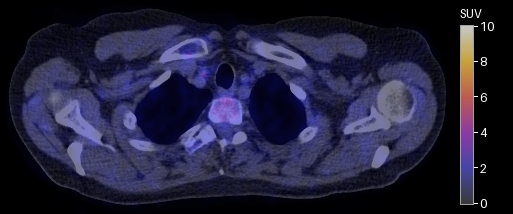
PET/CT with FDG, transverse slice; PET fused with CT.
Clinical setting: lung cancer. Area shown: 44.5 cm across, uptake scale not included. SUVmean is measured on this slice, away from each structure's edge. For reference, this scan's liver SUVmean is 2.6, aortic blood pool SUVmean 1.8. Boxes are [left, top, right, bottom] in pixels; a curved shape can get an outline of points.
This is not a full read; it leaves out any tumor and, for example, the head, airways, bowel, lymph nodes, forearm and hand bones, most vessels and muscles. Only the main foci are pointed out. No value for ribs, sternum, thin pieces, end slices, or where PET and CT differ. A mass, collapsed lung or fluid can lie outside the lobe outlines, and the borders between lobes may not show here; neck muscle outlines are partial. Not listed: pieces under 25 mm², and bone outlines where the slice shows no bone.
Level of the thoracic inlet.
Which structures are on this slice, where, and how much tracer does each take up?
[{"structure": "left upper lobe", "location": "[251, 75, 304, 142]", "uptake": "SUVmean 0.6, well below the liver"}, {"structure": "right upper lobe", "location": "[137, 75, 210, 142]", "uptake": "SUVmean 0.7, well below the liver"}, {"structure": "left deep back muscles", "location": "[228, 146, 262, 172]", "uptake": "SUVmean 0.9"}, {"structure": "right deep back muscles", "location": "[183, 144, 217, 172]", "uptake": "SUVmean 0.8"}, {"structure": "left clavicle", "location": "[253, 42, 306, 69]", "uptake": "SUVmean 0.9"}, {"structure": "right clavicle", "location": "[158, 39, 206, 62]", "uptake": "SUVmean 1.6"}, {"structure": "left humerus", "location": "[374, 79, 416, 124]", "uptake": "SUVmean 0.5"}, {"structure": "right humerus", "location": "[47, 90, 66, 110]"}, {"structure": "left scapula", "location": "[344, 104, 391, 133] and [372, 146, 389, 166]", "uptake": "SUVmean 1.0"}, {"structure": "right scapula", "location": "outline 68,99 75,100 81,116 101,132 98,143 88,141 82,147 82,174 76,170 67,152 76,133 55,118 55,110", "uptake": "SUVmean 1.2"}, {"structure": "vertebrae (parts of two levels)", "location": "[209, 98, 242, 123] and [186, 126, 214, 152] and [235, 132, 244, 137] and [218, 135, 245, 151]", "uptake": "SUVmean 2.6"}, {"structure": "right ribs", "location": "[149, 72, 170, 88] and [124, 113, 136, 128] and [183, 124, 202, 143] and [131, 140, 156, 149]"}, {"structure": "left ribs", "location": "[291, 84, 305, 100] and [298, 127, 316, 142]"}]